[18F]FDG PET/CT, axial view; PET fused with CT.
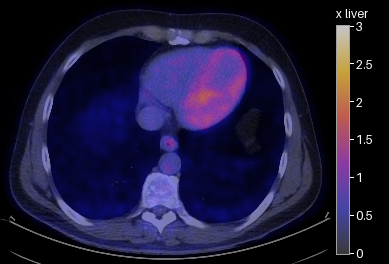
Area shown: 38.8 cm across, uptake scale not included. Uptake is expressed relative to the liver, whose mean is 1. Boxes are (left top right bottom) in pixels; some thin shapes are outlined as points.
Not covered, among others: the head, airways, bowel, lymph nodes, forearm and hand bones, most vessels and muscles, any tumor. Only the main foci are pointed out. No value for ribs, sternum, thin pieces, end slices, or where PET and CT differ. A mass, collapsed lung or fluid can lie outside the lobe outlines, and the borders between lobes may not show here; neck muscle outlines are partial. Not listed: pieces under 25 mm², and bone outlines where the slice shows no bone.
The slice passes through the chest.
Left lower lobe, (179 107 284 221), mean uptake 0.3 times the liver's. Right lower lobe, (48 102 158 219), mean uptake 0.3 times the liver's. Right middle lobe, (52 36 157 110), mean uptake 0.2 times the liver's. Left upper lobe, (239 45 281 110), mean uptake 0.2 times the liver's. Myocardium outline 221,49 234,50 242,58 246,68 243,91 232,110 221,120 202,129 189,128 178,118 177,104 192,89 203,64: mean uptake 1.2 times the liver's. The right atrium is at (146 98 156 107). The left ventricle is at (198 54 239 113), mean uptake 0.8 times the liver's. Right ventricle, (145 48 215 105), mean uptake 0.7 times the liver's. Aorta, (158 153 180 172), mean uptake 0.7 times the liver's. Inferior vena cava, (138 107 162 129), mean uptake 0.6 times the liver's. Left deep back muscles (164 223 208 242): mean uptake 0.3 times the liver's. Right deep back muscles (110 222 155 239): mean uptake 0.4 times the liver's. Sternum at (170 33 188 43). Vertebrae (parts of two levels) (142 173 177 208) and (144 212 153 216) and (163 212 173 217) and (142 215 174 231): mean uptake 0.6 times the liver's. Right ribs: (64 52 79 71) and (43 96 52 121) and (42 147 49 173) and outline 60,200 91,224 85,225 71,218 60,206 and (129 204 143 217). Left ribs at (273 68 283 88) and (284 113 291 135) and (279 152 286 176) and outline 270,193 272,193 272,198 263,211 250,223 240,229 236,229 248,220 and outline 178,203 181,204 188,215 208,227 199,227 185,222 175,209.